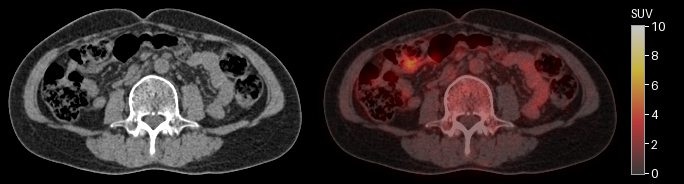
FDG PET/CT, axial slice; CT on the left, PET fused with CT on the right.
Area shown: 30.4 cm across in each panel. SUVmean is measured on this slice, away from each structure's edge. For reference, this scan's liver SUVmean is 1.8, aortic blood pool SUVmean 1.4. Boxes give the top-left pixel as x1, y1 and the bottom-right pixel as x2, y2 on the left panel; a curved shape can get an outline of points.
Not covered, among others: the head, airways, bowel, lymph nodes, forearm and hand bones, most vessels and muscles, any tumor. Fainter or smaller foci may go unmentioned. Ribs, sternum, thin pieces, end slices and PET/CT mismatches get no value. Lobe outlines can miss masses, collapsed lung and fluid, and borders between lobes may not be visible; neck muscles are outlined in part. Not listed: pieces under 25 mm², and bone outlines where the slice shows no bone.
Abdomen.
[{"structure": "aorta", "location": "x1=153 y1=57 x2=169 y2=73"}, {"structure": "left deep back muscles", "location": "x1=158 y1=130 x2=216 y2=164", "uptake": "SUVmean 0.7"}, {"structure": "right deep back muscles", "location": "x1=90 y1=133 x2=148 y2=164", "uptake": "SUVmean 0.7"}, {"structure": "left psoas", "location": "x1=181 y1=85 x2=203 y2=119", "uptake": "SUVmean 0.7"}, {"structure": "right psoas", "location": "x1=104 y1=90 x2=123 y2=121", "uptake": "SUVmean 1.0"}, {"structure": "vertebra", "location": "outline 145,76 158,76 172,84 177,93 178,114 196,124 172,134 166,128 161,129 153,138 152,154 146,129 141,128 133,135 123,126 110,126 130,115 128,98 131,89", "uptake": "SUVmean 2.0"}]
There is also increased uptake at x1=89 y1=59 x2=100 y2=68 (peak SUV 5.3 in this picture), outside the named organs.